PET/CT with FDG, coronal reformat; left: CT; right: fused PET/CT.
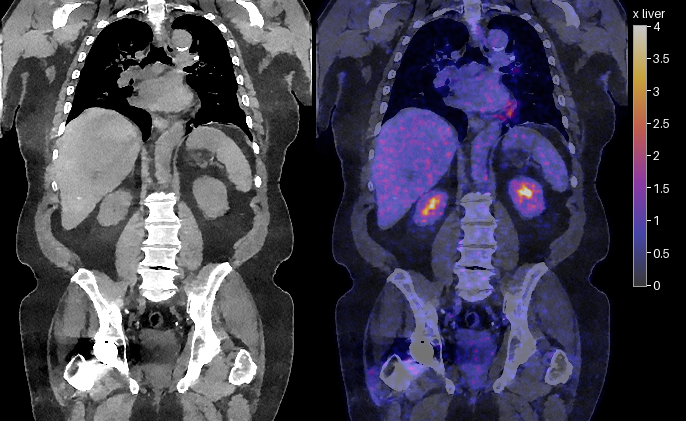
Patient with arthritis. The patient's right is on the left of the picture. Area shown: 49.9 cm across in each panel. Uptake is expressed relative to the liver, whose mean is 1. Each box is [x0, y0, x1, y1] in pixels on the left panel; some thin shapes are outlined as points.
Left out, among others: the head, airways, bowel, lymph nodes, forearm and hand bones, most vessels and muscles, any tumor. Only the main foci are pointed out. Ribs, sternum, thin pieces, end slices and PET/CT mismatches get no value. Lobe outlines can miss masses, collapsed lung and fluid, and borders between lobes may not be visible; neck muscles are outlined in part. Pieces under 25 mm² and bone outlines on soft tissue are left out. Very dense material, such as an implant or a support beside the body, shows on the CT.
The plane lies in the middle of the trunk.
| Structure | Location | Uptake |
|---|---|---|
| right adrenal gland | [131, 166, 132, 173] | - |
| urinary bladder | [154, 339, 170, 353] | peak uptake 1.3 times the liver's mean |
| left kidney | [193, 175, 228, 216] | mean uptake 1.8 times the liver's |
| right kidney | [96, 189, 130, 224] | mean uptake 1.8 times the liver's |
| liver | [55, 106, 139, 229] | here 1.0 times the whole liver's mean |
| left lower lobe | [186, 84, 251, 139] | mean uptake 0.2 times the liver's |
| right lower lobe | [66, 80, 151, 139] | mean uptake 0.2 times the liver's |
| right middle lobe | [107, 77, 116, 83] | - |
| left upper lobe | [172, 14, 235, 86] | mean uptake 0.2 times the liver's |
| right upper lobe | [79, 17, 151, 79] | mean uptake 0.2 times the liver's |
| spleen | [186, 125, 251, 191] and [200, 162, 206, 165] | mean uptake 0.7 times the liver's |
| left atrium | [140, 75, 187, 110] | mean uptake 0.8 times the liver's |
| aorta | [154, 124, 183, 179] and [172, 30, 191, 48] | mean uptake 0.8 times the liver's |
| portal and splenic vein | [216, 162, 220, 165] | - |
| pulmonary artery | [175, 52, 193, 65] and [136, 66, 159, 75] and [126, 72, 133, 78] | mean uptake 0.8 times the liver's |
| left gluteus maximus | [230, 399, 249, 420] | mean uptake 0.2 times the liver's |
| right gluteus maximus | [70, 409, 81, 420] | - |
| left gluteus medius | [219, 274, 257, 346] | mean uptake 0.3 times the liver's |
| right gluteus medius | [54, 285, 83, 361] | mean uptake 0.2 times the liver's |
| left gluteus minimus | outline 214,310 218,312 219,324 231,339 232,348 228,348 216,333 213,316 | mean uptake 0.3 times the liver's |
| right gluteus minimus | [85, 300, 98, 336] | mean uptake 0.3 times the liver's |
| left psoas | [178, 202, 199, 271] | mean uptake 0.3 times the liver's |
| left iliopsoas | [190, 266, 209, 288] | mean uptake 0.4 times the liver's |
| right iliopsoas | [94, 210, 144, 303] | mean uptake 0.3 times the liver's |
| left ilium, acetabulum and ischium | outline 222,262 228,262 231,270 223,277 215,290 210,309 210,325 213,334 217,337 218,348 212,358 201,366 194,383 182,393 179,393 176,384 178,379 182,379 188,370 195,330 195,324 190,318 191,295 198,295 204,290 202,287 206,284 208,276 | mean uptake 0.4 times the liver's |
| right hip bone | outline 80,269 90,271 95,277 98,290 110,304 118,307 121,317 121,335 125,342 128,378 135,381 138,386 137,393 131,393 127,376 114,366 105,363 104,356 94,350 94,336 100,325 96,307 87,292 75,280 71,280 71,277 | mean uptake 0.4 times the liver's |
| sacrum | [143, 292, 173, 300] | mean uptake 0.6 times the liver's |
| left femur | [229, 350, 256, 384] and [214, 349, 218, 354] | mean uptake 0.2 times the liver's |
| right femur | [63, 356, 95, 390] and [93, 344, 109, 360] | mean uptake 0.2 times the liver's |
| left scapula | [236, 0, 262, 26] | mean uptake 0.4 times the liver's |
| right scapula | [52, 1, 79, 28] | mean uptake 0.4 times the liver's |
| vertebrae (parts of 8 levels) | [147, 0, 164, 3] and [147, 4, 164, 16] and [149, 17, 163, 29] and [147, 191, 172, 198] and [144, 201, 178, 220] and [143, 225, 179, 244] and [140, 247, 177, 268] and [138, 270, 178, 288] | mean uptake 0.6 times the liver's |
| right ribs | [140, 6, 145, 11] and [117, 9, 131, 16] and [96, 21, 107, 26] and [86, 36, 93, 43] and [79, 52, 84, 60] and [72, 70, 79, 78] and [68, 86, 73, 94] and [63, 102, 70, 111] and [58, 124, 64, 134] and [52, 150, 56, 158] and [51, 181, 56, 190] | - |
| left ribs | [166, 5, 175, 9] and [179, 5, 193, 11] and [204, 14, 213, 19] and [218, 24, 225, 31] and [227, 40, 234, 46] and [232, 56, 238, 65] and [236, 75, 242, 84] and [242, 95, 248, 104] and [246, 116, 251, 126] and [253, 142, 258, 153] and [255, 176, 260, 186] | - |
Increased uptake in or close to the left kidney lies at [200, 182, 217, 201]; peak above 4 times the liver's mean, the top of the scale. Increased uptake in or close to the right kidney lies at [105, 196, 123, 215]; peak above 4 times the liver's mean, the top of the scale.